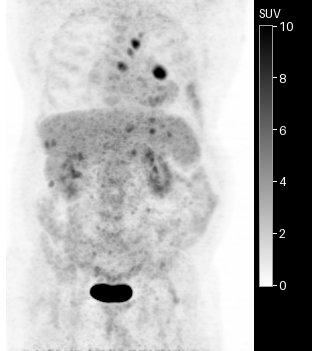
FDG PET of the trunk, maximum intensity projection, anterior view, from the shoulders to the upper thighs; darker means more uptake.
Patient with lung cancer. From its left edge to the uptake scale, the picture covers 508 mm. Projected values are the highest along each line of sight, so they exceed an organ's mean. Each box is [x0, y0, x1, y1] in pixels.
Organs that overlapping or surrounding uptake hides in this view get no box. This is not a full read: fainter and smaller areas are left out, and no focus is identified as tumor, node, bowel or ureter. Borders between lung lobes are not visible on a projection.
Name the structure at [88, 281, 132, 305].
Urinary bladder, peak above SUV 10, the top of the scale.
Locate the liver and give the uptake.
At [37, 109, 180, 186]; projected value about SUV 3.5.
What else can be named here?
Left kidney: [135, 140, 177, 203]; peak SUV 7.5 in this picture
Spleen: [138, 113, 201, 176]; projected value about SUV 3.2
Right kidney: [47, 139, 92, 204]; peak SUV 7.3 in this picture
A focus of increased uptake lies in the chest, left of the midline, at [150, 64, 166, 81]; peak above SUV 10, the top of the scale. There is a focus of increased uptake over the aorta (peak above SUV 10, the top of the scale), at [129, 37, 140, 51]. There is a focus of increased uptake in the chest, near the midline (peak SUV 8.6 in this picture), at [115, 61, 129, 74]. Focal uptake over the liver, at [147, 128, 155, 134]: peak SUV 7.8 in this picture. A focus of increased uptake lies over the liver, at [123, 120, 138, 133]; peak SUV 6.7 in this picture. A focus of increased uptake lies over the liver, at [125, 149, 136, 157]; peak SUV 6.6 in this picture.
Further areas of uptake project over the abdomen or pelvis at [111, 274, 121, 282], [99, 272, 111, 283], [93, 265, 101, 275] and [134, 263, 141, 272]; brightest of these: peak SUV 5.3 in this picture.